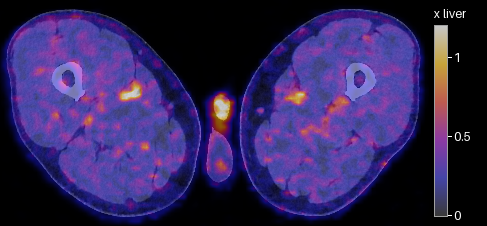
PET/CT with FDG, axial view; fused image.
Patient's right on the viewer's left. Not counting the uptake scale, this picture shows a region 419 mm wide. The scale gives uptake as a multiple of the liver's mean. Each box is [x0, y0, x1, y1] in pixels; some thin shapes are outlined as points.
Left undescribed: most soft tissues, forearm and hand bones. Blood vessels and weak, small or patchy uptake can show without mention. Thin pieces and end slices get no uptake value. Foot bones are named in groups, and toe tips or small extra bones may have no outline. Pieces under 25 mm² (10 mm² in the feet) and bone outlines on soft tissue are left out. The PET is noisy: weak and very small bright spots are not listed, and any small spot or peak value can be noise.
Thighs.
Structures:
- Left femur: [346, 61, 375, 100]; about 0.2 x liver
- Right femur: [51, 61, 83, 100]; about 0.3 x liver
Focal uptake in the right thigh, at [120, 84, 140, 99]: peak above the display maximum of 1.2 x liver. There is a focus of increased uptake between the thighs (peak above the display maximum of 1.2 x liver), at [212, 94, 231, 129]. Blood vessels and other physiologic uptake can look like this, as can disease.